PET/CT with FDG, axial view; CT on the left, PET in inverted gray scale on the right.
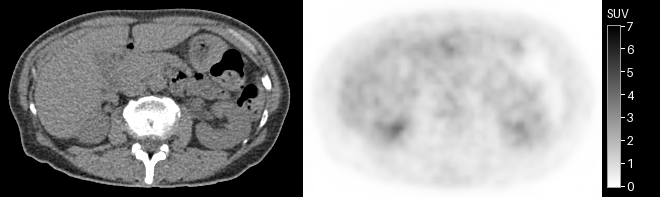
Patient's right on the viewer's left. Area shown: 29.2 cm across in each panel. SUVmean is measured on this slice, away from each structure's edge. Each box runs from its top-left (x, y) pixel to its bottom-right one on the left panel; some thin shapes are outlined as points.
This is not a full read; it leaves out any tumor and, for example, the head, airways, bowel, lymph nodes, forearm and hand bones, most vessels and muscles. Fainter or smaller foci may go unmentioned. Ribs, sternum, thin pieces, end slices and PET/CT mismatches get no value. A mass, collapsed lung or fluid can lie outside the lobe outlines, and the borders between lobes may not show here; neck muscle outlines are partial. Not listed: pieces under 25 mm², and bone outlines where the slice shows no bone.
Abdomen.
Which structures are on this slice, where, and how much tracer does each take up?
Anatomy and uptake:
Gallbladder: (96, 52) to (112, 70)
Left kidney: (196, 102) to (250, 148); mean SUV 1.8, similar to the liver
Right kidney: (85, 114) to (104, 134)
Liver: (34, 26) to (128, 138) and (133, 23) to (196, 48); mean SUV 1.7
Pancreas: (117, 54) to (162, 76); mean SUV 1.7, similar to the liver
Stomach with its contents: (188, 34) to (225, 70); mean SUV 1.3, below the liver
Aorta: (148, 74) to (165, 91); mean SUV 1.8, similar to the liver
IVC: (122, 79) to (144, 94); mean SUV 1.3, below the liver
Left paraspinal muscles: (157, 154) to (221, 181); mean SUV 0.7
Right paraspinal muscles: (77, 151) to (144, 181); mean SUV 0.7
Left psoas muscle: (177, 108) to (190, 142); mean SUV 0.8
Right psoas muscle: (109, 109) to (122, 142); mean SUV 0.9
Vertebrae (parts of two levels): (123, 97) to (178, 134) and (133, 143) to (139, 151) and (160, 145) to (167, 151) and outline (139, 149) (147, 156) (148, 162) (153, 159) (154, 154) (164, 152) (164, 158) (159, 159) (153, 165) (152, 181) (150, 182) (145, 181) (145, 162) (136, 156); mean SUV 1.6
Right rib: (31, 105) to (35, 113)
Left ribs: (262, 75) to (270, 88) and (260, 109) to (267, 125)